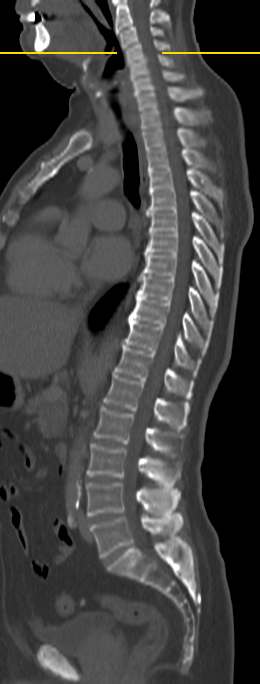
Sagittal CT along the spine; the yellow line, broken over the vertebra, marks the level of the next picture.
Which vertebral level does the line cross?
The line crosses the C4 vertebral body.
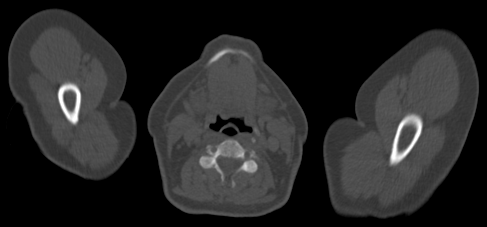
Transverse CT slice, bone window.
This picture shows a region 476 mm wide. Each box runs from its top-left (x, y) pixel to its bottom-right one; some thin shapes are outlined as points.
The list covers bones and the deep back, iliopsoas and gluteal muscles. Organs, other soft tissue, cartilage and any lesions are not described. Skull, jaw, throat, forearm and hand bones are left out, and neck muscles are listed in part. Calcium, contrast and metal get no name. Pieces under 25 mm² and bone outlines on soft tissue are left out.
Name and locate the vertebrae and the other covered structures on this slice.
| Structure | Location |
|---|---|
| C4 vertebra | outline (229, 139) (236, 140) (244, 148) (244, 158) (218, 155) (214, 159) (224, 174) (221, 181) (221, 174) (214, 167) (201, 166) (200, 157) (212, 156) (206, 149) (208, 145) (211, 145) (210, 150) (214, 153) (217, 145) and (240, 167) to (256, 172) and (249, 150) to (256, 156) |
| part of C5 | (241, 160) to (256, 169) |
| left humerus | (389, 112) to (422, 166) |
| right humerus | (58, 80) to (80, 125) |